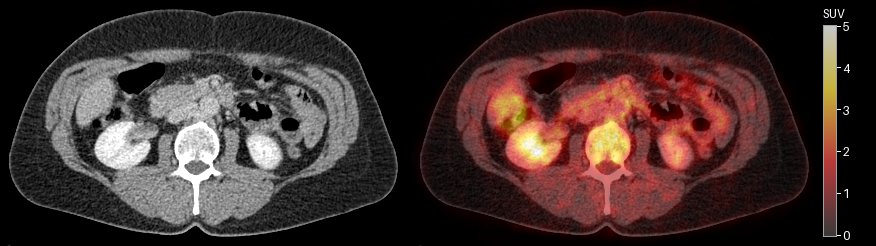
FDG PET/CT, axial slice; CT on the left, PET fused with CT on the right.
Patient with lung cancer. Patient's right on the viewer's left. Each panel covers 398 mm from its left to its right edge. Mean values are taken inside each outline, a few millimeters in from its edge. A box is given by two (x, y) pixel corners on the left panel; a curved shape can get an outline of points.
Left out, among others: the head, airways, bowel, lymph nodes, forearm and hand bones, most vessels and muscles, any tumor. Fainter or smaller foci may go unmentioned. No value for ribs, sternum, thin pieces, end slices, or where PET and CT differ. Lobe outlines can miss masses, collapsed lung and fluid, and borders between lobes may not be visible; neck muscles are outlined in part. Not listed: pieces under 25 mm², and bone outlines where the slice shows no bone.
Abdominal level.
Anatomy and uptake:
Left kidney: (247, 134)-(280, 168); SUVmean about 2.1
Right kidney: (95, 122)-(149, 168); SUVmean about 3.2
Liver: (76, 77)-(114, 125); SUVmean about 2.4
Pancreas: (161, 85)-(197, 102); SUVmean about 1.8
Aorta: (200, 95)-(219, 114); SUVmean about 1.8
Inferior vena cava: (167, 102)-(195, 122); SUVmean about 1.8
Left deep back muscles: (201, 177)-(266, 221); SUVmean about 1.0
Right deep back muscles: (119, 180)-(191, 221); SUVmean about 0.9
Left psoas: (221, 131)-(237, 165); SUVmean about 0.9
Right psoas: (158, 135)-(171, 167); SUVmean about 0.9
Vertebra: (173, 122)-(219, 213); SUVmean about 3.4
Increased uptake in or close to the right kidney lies at (111, 138)-(131, 156); peak over SUV 5, where the scale ends.